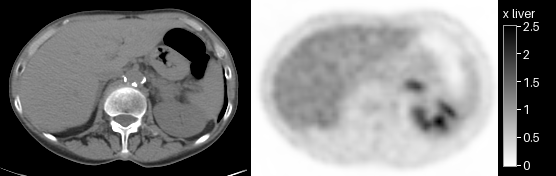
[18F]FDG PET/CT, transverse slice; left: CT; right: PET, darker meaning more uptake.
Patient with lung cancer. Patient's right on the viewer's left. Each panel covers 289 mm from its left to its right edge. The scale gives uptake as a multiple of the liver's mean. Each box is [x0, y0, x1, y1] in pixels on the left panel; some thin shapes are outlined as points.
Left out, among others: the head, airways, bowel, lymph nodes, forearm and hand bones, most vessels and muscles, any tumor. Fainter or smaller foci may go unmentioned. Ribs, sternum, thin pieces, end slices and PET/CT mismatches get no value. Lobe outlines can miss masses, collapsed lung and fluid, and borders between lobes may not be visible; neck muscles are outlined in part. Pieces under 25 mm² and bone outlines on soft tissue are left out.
Abdominal level.
Left adrenal gland at [152, 80, 155, 87]. The right adrenal gland is at [96, 82, 105, 98]. The left kidney is at [156, 101, 203, 136], mean uptake 1.5 times the liver's. The liver is at [21, 19, 173, 132], here 1.0 times the whole liver's mean. Left lower lobe at [219, 99, 226, 118]. Pancreas: [154, 80, 177, 95]. The spleen is at [188, 62, 223, 120], mean uptake 0.6 times the liver's. The stomach is at [149, 44, 190, 79], mean uptake 0.7 times the liver's. Aorta: [126, 69, 141, 82]. Inferior vena cava at [100, 69, 118, 79]. The left deep back muscles are at [129, 135, 177, 160], mean uptake 0.3 times the liver's. The right deep back muscles are at [69, 134, 119, 157], mean uptake 0.4 times the liver's. The right psoas is at [98, 113, 101, 119]. Vertebra, [104, 88, 145, 152], mean uptake 0.6 times the liver's. Right ribs at [16, 64, 23, 73] and [15, 96, 20, 112] and [44, 133, 55, 140]. The left ribs are at [225, 67, 231, 78] and [224, 104, 231, 118] and [196, 134, 208, 143].
Increased uptake in or close to the left kidney lies at [184, 117, 191, 125]; peak above 2.5 times the liver's mean, the top of the scale.